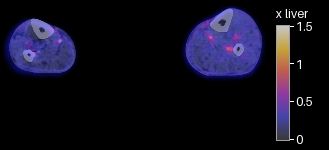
[18F]FDG PET/CT, transverse slice; fused image.
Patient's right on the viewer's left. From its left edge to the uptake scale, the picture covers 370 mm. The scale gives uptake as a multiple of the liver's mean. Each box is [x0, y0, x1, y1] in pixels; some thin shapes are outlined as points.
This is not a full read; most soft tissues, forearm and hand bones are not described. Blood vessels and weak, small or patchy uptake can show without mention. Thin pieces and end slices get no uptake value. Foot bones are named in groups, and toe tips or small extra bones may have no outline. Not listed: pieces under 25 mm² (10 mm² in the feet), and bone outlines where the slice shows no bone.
Lower legs.
The left fibula is at [233, 43, 243, 55]. The right fibula is at [23, 50, 34, 61]. The left tibia is at [210, 9, 232, 31], mean uptake 0.1 times the liver's. Right tibia [31, 19, 53, 38]: mean uptake 0.2 times the liver's.